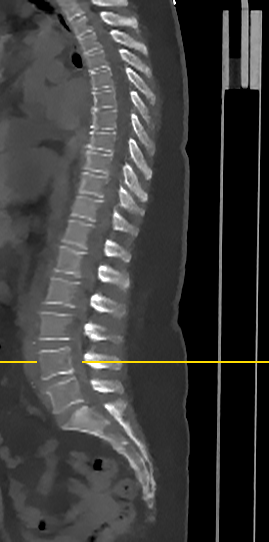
The yellow line on this side view shows where the following axial slice lies.
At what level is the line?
The line crosses the L4 vertebral body.
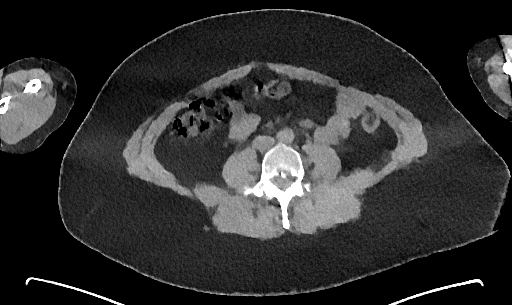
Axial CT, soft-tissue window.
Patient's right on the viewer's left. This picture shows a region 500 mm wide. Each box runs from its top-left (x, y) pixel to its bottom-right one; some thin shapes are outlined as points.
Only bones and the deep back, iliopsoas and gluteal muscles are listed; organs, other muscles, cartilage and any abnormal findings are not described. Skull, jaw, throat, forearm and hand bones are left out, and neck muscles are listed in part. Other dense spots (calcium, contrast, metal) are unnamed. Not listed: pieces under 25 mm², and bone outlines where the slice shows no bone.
The L4 vertebra is at outline (279, 145) (297, 151) (303, 167) (300, 178) (288, 173) (268, 179) (284, 193) (296, 182) (300, 184) (300, 195) (293, 195) (286, 205) (287, 227) (284, 227) (281, 204) (275, 196) (264, 192) (261, 195) (245, 193) (261, 180) (265, 154). Left paraspinal muscles: (292, 188) to (356, 231). The right paraspinal muscles are at (215, 199) to (279, 236). Left psoas muscle: (306, 143) to (339, 179). The right psoas muscle is at (224, 148) to (257, 187).